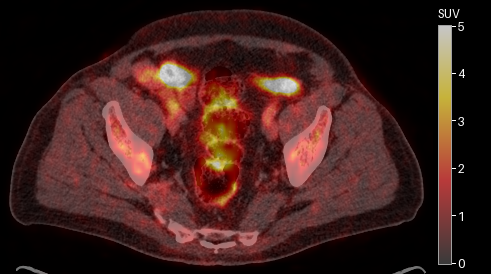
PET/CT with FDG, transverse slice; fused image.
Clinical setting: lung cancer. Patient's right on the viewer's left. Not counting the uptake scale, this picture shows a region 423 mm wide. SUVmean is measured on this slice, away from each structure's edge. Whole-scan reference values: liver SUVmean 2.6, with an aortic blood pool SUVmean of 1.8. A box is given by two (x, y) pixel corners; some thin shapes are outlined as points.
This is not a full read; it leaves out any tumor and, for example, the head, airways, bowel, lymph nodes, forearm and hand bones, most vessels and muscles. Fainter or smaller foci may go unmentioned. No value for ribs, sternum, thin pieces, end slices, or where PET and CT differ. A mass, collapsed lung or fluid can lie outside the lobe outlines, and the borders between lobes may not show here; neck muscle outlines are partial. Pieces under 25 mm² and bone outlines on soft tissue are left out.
Pelvic level.
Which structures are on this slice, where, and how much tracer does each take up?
Left iliac artery: (263, 103)-(276, 122). Right iliac artery: (167, 103)-(185, 120). The left iliac vein is at (263, 120)-(277, 139). Right iliac vein: (166, 115)-(179, 131). The left gluteus maximus is at outline (389, 177) (393, 180) (393, 191) (380, 205) (314, 223) (273, 245) (261, 242) (263, 235) (280, 221) (309, 204) (368, 191), SUVmean 0.6. The right gluteus maximus is at outline (44, 175) (66, 186) (129, 204) (162, 224) (174, 242) (164, 245) (125, 223) (46, 202) (41, 196), SUVmean 0.6. The left gluteus medius is at (304, 107)-(391, 197), SUVmean 0.6. The right gluteus medius is at (44, 106)-(126, 193), SUVmean 0.7. Left gluteus minimus outline (346, 106) (353, 109) (348, 143) (330, 170) (317, 176) (318, 167) (334, 142) (338, 112): SUVmean 0.6. Right gluteus minimus outline (86, 100) (99, 109) (103, 137) (119, 158) (125, 173) (109, 165) (90, 143) (83, 120): SUVmean 0.6. Left iliopsoas (278, 83)-(339, 137): SUVmean 1.0. Right iliopsoas, (97, 81)-(162, 142), SUVmean 0.8. The left ilium is at (283, 106)-(331, 185), SUVmean 1.7. Right ilium, (103, 101)-(153, 185), SUVmean 1.7. Sacrum, (169, 220)-(257, 253), SUVmean 0.8.
There is increased uptake outside the named organs at (223, 99)-(233, 105) (peak SUV 4.5 in this picture). Uptake is also increased at (158, 64)-(191, 87), (262, 78)-(296, 92) and (210, 161)-(220, 168) (highest among them: peak above SUV 5, the top of the scale).